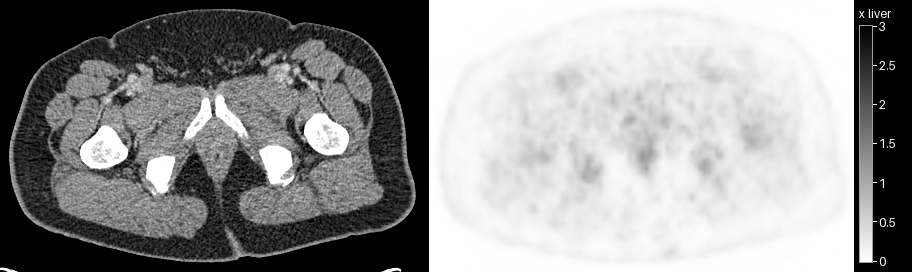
[18F]FDG PET/CT, axial slice; left: CT; right: PET, darker meaning more uptake.
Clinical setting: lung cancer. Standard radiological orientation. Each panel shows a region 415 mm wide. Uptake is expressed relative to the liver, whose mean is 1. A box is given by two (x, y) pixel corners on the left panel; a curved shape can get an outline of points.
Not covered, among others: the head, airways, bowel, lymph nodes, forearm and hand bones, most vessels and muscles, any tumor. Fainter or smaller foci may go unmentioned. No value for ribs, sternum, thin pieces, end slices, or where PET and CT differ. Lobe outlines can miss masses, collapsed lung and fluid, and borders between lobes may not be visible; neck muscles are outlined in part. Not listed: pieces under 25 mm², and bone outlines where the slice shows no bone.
Pelvis.
| Structure | Location | Uptake |
|---|---|---|
| left gluteus maximus | (243, 160)-(375, 223) | mean uptake 0.2 times the liver's |
| right gluteus maximus | (59, 173)-(204, 235) | mean uptake 0.2 times the liver's |
| left iliopsoas | (302, 91)-(318, 115) | mean uptake 0.5 times the liver's |
| right iliopsoas | (105, 107)-(121, 126) | - |
| left ischium | (259, 145)-(292, 184) | mean uptake 0.7 times the liver's |
| left pubic bone | outline (219, 94) (224, 99) (227, 109) (241, 122) (247, 138) (240, 138) (217, 115) (216, 97) | mean uptake 0.7 times the liver's |
| right ischium | (146, 156)-(175, 192) | mean uptake 0.7 times the liver's |
| right pubic bone | (185, 99)-(210, 139) | mean uptake 0.7 times the liver's |
| left femur | (304, 113)-(348, 154) | mean uptake 0.6 times the liver's |
| right femur | (80, 126)-(126, 168) | mean uptake 0.5 times the liver's |